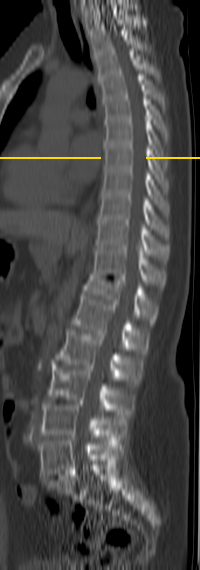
Sagittal CT along the spine; the yellow line, broken over the vertebra, marks the level of the next picture.
The line crosses the T7 vertebral body.
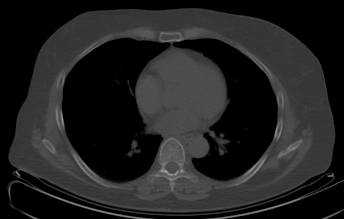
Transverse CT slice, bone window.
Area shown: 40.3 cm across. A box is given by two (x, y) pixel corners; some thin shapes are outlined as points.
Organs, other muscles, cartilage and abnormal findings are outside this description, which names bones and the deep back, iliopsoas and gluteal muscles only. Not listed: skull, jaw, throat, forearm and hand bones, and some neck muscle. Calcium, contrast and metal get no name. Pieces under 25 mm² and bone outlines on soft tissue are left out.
[{"structure": "part of T6", "location": "(170, 182)-(174, 189)"}, {"structure": "T7 vertebra", "location": "(148, 138)-(197, 182)"}, {"structure": "sternum", "location": "(159, 32)-(182, 41)"}, {"structure": "left scapula", "location": "(278, 140)-(301, 157)"}, {"structure": "right scapula", "location": "(43, 140)-(55, 153)"}, {"structure": "left deep back muscles", "location": "(176, 179)-(205, 193)"}, {"structure": "right deep back muscles", "location": "(140, 178)-(168, 193)"}, {"structure": "right ribs", "location": "(79, 40)-(104, 57) and (57, 73)-(64, 89) and (56, 109)-(64, 132) and outline (73, 153) (106, 184) (115, 187) (105, 186) (90, 177) (75, 160)"}, {"structure": "left ribs", "location": "(248, 54)-(272, 79) and (277, 94)-(283, 108) and (274, 121)-(282, 141) and outline (262, 157) (265, 157) (265, 159) (250, 177) (239, 184) (231, 185) (251, 169)"}]